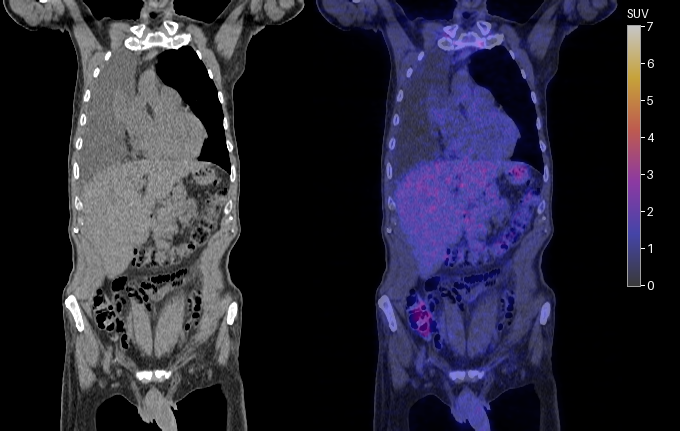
[18F]FDG PET/CT, coronal slice; left: CT; right: fused PET/CT.
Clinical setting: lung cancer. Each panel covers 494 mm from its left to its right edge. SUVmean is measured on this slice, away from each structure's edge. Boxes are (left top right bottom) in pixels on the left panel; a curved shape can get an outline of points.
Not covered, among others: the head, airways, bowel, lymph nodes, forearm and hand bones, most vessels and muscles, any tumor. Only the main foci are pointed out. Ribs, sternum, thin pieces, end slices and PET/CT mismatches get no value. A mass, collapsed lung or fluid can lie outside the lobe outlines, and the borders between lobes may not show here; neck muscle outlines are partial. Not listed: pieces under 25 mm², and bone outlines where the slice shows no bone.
The plane lies in the front part of the trunk.
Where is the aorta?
Outline 149,69 153,69 155,75 155,87 158,100 160,101 160,108 158,111 155,111 156,92 154,84 147,72.
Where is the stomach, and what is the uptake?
At (191 165 214 185) and (176 199 196 222); SUVmean 1.9.
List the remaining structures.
Right external iliac or femoral artery: (103 350 110 370)
Right ventricle: (145 120 172 156); SUVmean 1.2
Right iliopsoas: (80 328 99 364); SUVmean 0.6
Left ilium: (227 302 236 323); SUVmean 1.2
Liver: (82 159 202 276); SUVmean 1.7
Left upper lobe: (157 47 226 153); SUVmean 0.3
Left clavicle: (164 21 177 35); SUVmean 1.4
Myocardium: outline 180,109 197,116 205,127 207,136 197,155 173,155 164,141 164,133 162,132 164,120 170,112 179,111; SUVmean 1.2
Left iliopsoas: (217 328 224 346)
Sternum: (140 32 170 48)
Junction of the right ventricular outflow tract and the main pulmonary artery: (161 86 180 113); SUVmean 1.0
Right clavicle: (131 24 144 38); SUVmean 1.6
Portal and splenic vein: (139 182 144 188)
Pancreas: (159 182 186 218); SUVmean 1.6
Right atrium: (126 101 152 149); SUVmean 1.1
Right ribs: (125 36 139 50) and (105 52 110 59) and (94 69 97 76) and (84 90 89 100) and (81 114 84 125) and (76 139 81 147) and (73 163 78 177) and (75 197 81 207)
Left ventricle: (172 116 201 153); SUVmean 1.2
Left ribs: (171 34 188 48) and (196 51 200 59) and (208 69 212 78) and (218 92 222 102) and (223 118 226 128) and (227 141 231 151) and (230 165 234 181) and (225 201 230 213)
Left pubic bone near the pubic tubercle: (156 371 169 378)
Right ilium: (65 294 83 331); SUVmean 1.2
Right pubic bone near the pubic tubercle: (136 371 150 379)
Left lower lobe: (198 148 229 171); SUVmean 0.2
Right humerus: (39 0 46 1)